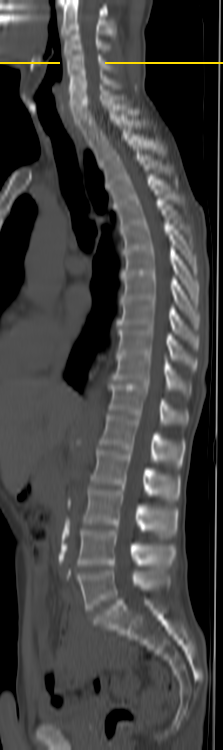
The yellow line on this side view shows where the following axial slice lies.
Level: C4.
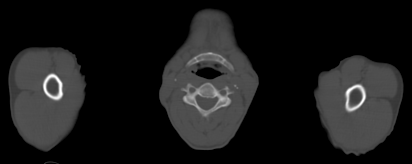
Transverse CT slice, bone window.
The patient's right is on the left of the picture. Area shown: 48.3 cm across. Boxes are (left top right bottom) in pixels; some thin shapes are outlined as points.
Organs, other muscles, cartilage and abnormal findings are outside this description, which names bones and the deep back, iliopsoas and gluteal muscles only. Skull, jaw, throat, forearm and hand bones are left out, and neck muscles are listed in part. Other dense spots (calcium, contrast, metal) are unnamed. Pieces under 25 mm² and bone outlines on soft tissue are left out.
| Structure | Location |
|---|---|
| C4 vertebra | (182 83 232 117) |
| left humerus | (345 83 366 111) |
| right humerus | (43 73 62 100) |